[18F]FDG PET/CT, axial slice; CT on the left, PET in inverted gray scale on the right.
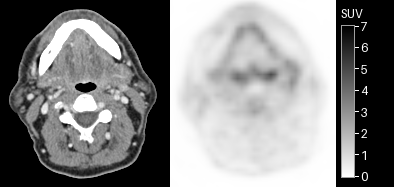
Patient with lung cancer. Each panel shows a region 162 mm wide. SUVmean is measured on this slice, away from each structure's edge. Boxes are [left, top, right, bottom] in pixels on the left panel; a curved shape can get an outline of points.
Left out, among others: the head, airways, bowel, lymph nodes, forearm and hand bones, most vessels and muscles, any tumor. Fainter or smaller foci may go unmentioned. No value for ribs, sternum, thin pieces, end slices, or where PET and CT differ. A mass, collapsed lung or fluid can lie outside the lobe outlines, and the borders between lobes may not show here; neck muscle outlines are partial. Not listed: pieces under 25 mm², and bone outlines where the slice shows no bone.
Level of the middle cervical spine.
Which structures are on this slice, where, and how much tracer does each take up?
Cervical vertebrae (parts of two levels) at [74, 94, 95, 110] and [56, 102, 62, 107] and [100, 110, 110, 118] and outline 65,113 70,114 73,120 83,128 88,128 98,121 90,133 93,140 83,140 80,138 82,134 76,127 70,123 63,123 60,116 and [100, 117, 110, 121].
There is a focus of increased uptake at the level of the middle of the neck, near the midline, in front of the spine (peak SUV 4.9 in this picture), at [61, 67, 107, 82].